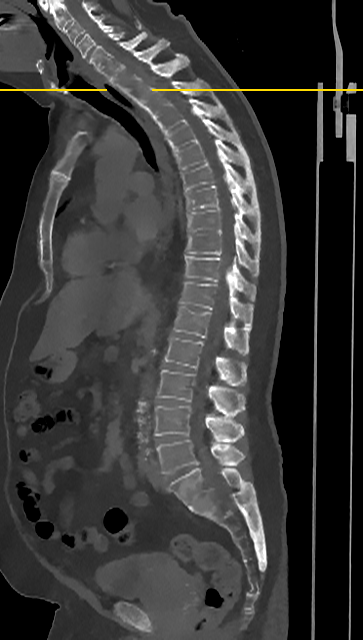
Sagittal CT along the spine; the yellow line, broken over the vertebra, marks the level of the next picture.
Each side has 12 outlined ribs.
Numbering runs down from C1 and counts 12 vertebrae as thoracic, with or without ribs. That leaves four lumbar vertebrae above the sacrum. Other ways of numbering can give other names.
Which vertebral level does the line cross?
The line runs through the body of T1.
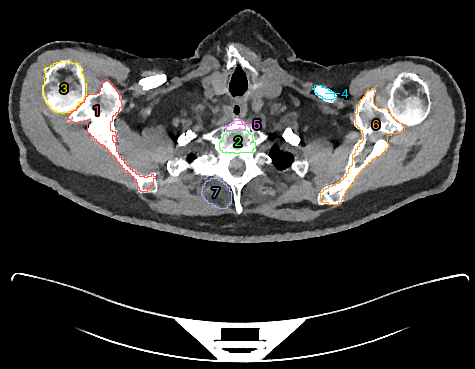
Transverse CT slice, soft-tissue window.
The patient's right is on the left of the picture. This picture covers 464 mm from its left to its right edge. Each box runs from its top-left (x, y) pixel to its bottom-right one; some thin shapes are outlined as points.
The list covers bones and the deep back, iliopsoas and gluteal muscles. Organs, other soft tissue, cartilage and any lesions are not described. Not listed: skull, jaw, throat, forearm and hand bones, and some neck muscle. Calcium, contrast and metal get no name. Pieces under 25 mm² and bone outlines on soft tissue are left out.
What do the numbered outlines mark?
1: right scapula
2: T1 vertebra
3: right humerus
4: left clavicle
5: C7 vertebra
6: left scapula
7: right deep back muscles
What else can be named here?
Part of T2: outline (222, 153) (250, 153) (255, 168) (261, 171) (239, 192) (239, 215) (231, 188) (216, 173) (211, 173) (219, 167)
Right clavicle: (140, 74) to (169, 89)
Left humerus: (388, 73) to (430, 125)
Left deep back muscles: (244, 178) to (269, 208)
Right ribs: (178, 131) to (195, 145) and (167, 155) to (209, 175)
Left ribs: (283, 129) to (299, 145) and (259, 152) to (268, 161) and (292, 161) to (307, 176)